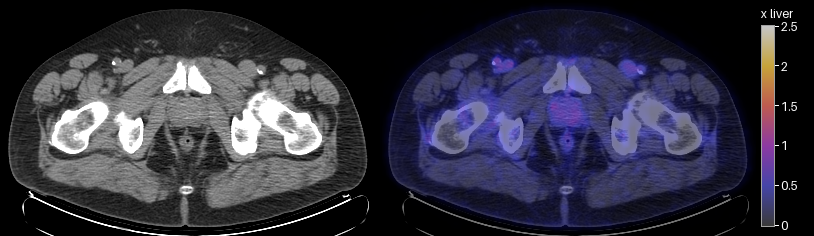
FDG PET/CT, axial slice; left: CT; right: fused PET/CT.
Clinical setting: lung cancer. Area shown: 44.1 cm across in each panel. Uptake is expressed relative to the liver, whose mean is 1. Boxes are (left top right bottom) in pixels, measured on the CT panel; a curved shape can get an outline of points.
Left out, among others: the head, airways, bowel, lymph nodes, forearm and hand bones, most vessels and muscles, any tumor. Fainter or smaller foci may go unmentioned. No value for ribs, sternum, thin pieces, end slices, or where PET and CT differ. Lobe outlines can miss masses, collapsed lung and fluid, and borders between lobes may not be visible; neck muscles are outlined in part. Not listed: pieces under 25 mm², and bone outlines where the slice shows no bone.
Pelvic level.
[{"structure": "left femoral artery", "location": "(256 65 265 73)"}, {"structure": "right femoral artery", "location": "(112 58 120 65)"}, {"structure": "left femoral vein", "location": "(241 61 255 74)"}, {"structure": "right femoral vein", "location": "(123 62 130 68)"}, {"structure": "left gluteus maximus", "location": "(207 152 332 206)", "uptake": "mean uptake 0.2 times the liver's"}, {"structure": "right gluteus maximus", "location": "(44 156 164 201)", "uptake": "mean uptake 0.2 times the liver's"}, {"structure": "left iliopsoas", "location": "(273 74 297 105)", "uptake": "mean uptake 0.2 times the liver's"}, {"structure": "right iliopsoas", "location": "(78 72 103 96)", "uptake": "mean uptake 0.2 times the liver's"}, {"structure": "left ischium", "location": "(231 115 260 154)", "uptake": "mean uptake 0.3 times the liver's"}, {"structure": "left pubic bone", "location": "(188 65 210 93)", "uptake": "mean uptake 0.4 times the liver's"}, {"structure": "right ischium", "location": "(119 118 142 152)", "uptake": "mean uptake 0.4 times the liver's"}, {"structure": "right pubic bone", "location": "(163 63 185 93)", "uptake": "mean uptake 0.2 times the liver's"}, {"structure": "coccyx or lowest sacrum", "location": "(181 186 192 193)"}, {"structure": "left femur", "location": "(247 92 321 154)", "uptake": "mean uptake 0.2 times the liver's"}, {"structure": "right femur", "location": "(52 101 108 153)", "uptake": "mean uptake 0.3 times the liver's"}]